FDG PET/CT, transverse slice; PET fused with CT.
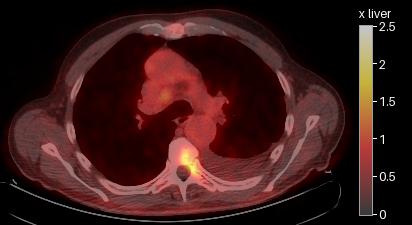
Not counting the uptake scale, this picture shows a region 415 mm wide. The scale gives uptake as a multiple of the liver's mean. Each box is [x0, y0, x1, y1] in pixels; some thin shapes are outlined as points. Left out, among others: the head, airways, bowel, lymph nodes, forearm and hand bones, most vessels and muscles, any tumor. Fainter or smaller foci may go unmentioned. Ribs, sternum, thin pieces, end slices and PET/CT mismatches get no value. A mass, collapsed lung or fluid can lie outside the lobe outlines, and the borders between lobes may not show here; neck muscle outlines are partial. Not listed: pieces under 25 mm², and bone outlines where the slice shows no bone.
Chest.
Structures:
- Lower lobe of the right lung: [94, 121, 175, 185]; about 0.3 x liver
- Upper lobe of the left lung: [168, 35, 285, 142]; about 0.2 x liver
- Upper lobe of the right lung: [74, 34, 164, 162]; about 0.2 x liver
- Aorta: [145, 51, 187, 83] and [185, 115, 216, 146]; about 0.8 x liver
- Pulmonary artery: [199, 98, 216, 113]
- Left paraspinal muscles: [188, 185, 213, 199]; about 0.4 x liver
- Right paraspinal muscles: [155, 186, 179, 201]; about 0.4 x liver
- Left scapula: outline 310,116 318,117 315,124 307,132 292,160 273,182 271,189 266,190 271,181 289,162 300,139 304,136 306,121
- Right scapula: outline 48,143 54,145 59,155 70,165 80,180 90,187 100,190 107,199 105,200 96,191 74,177 56,156 46,152 42,146
- Sternum: [160, 24, 187, 38]
- Vertebrae (parts of two levels): [170, 139, 196, 160] and outline 174,158 191,162 194,171 215,189 210,190 193,181 186,182 191,168 183,163 175,168 175,175 180,182 170,183 153,192 152,189 172,173 171,160 and [178, 182, 187, 199]
- Right ribs: [71, 76, 82, 99] and [67, 124, 74, 141] and [77, 153, 90, 170] and outline 167,162 171,164 171,171 145,193 115,193 102,184 103,180 124,187 145,184 157,177 165,169
- Left ribs: [277, 72, 289, 95] and [285, 116, 292, 134] and [270, 146, 282, 162] and outline 195,161 208,173 224,181 239,182 254,177 260,179 247,188 219,190 194,169
A focus of increased uptake lies in the chest, near the midline, next to the spine and a left rib, at [184, 158, 194, 165]; up to 1.8 x liver. There is a focus of increased uptake in the chest, near the midline, next to the spine (up to 1.8 x liver), at [183, 164, 190, 171]. Uptake next to a vertebra can come from degenerative change or muscle, though infection, inflammation or a tumor can look alike.